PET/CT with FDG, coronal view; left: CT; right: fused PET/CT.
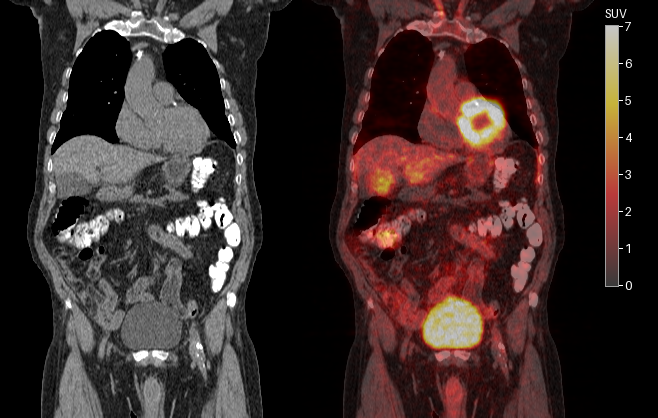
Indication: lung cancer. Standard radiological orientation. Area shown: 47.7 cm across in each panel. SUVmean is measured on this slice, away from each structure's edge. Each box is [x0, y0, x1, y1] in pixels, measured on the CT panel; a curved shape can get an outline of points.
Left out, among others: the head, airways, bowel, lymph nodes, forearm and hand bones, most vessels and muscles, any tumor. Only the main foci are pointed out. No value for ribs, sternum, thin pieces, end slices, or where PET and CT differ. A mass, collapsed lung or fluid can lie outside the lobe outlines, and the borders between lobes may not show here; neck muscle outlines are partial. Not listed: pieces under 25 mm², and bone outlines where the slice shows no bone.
The plane lies in the middle of the trunk.
Outlined structures:
Urinary bladder: [121, 302, 182, 346]; peak above SUV 7, the top of the scale
Gallbladder: [57, 172, 90, 198]; SUVmean 1.7 outside the focus, below the liver
Liver: [53, 135, 163, 183]; SUVmean 2.1 outside the focus
Right lower lobe: [51, 144, 58, 151]
Right middle lobe: [53, 105, 120, 145]; SUVmean 0.5, well below the liver
Left upper lobe: [163, 39, 235, 145]; SUVmean 0.5, well below the liver
Right upper lobe: [67, 30, 129, 106]; SUVmean 0.4, well below the liver
Pancreas: [167, 191, 188, 201] and [128, 195, 144, 201]; SUVmean 0.9, below the liver
Stomach: [161, 157, 190, 186] and [124, 189, 128, 192]; SUVmean 1.7, below the liver
Myocardium: outline 173,105 191,105 201,112 205,118 209,134 207,141 199,149 190,153 172,153 164,149 159,143 156,131 160,131 170,144 181,148 193,146 203,134 203,127 191,111 183,110 177,113 165,111; SUVmean 4.4, well above the liver
Right atrium: [115, 103, 153, 147]; SUVmean 1.1, below the liver
Left ventricle: [157, 111, 202, 147]; SUVmean 5.3, well above the liver
Right ventricle: [147, 135, 160, 149]
Aorta: [124, 56, 160, 125]; SUVmean 1.6, below the liver
Left external iliac or femoral artery: [191, 326, 204, 359]
Right external iliac or femoral artery: [98, 336, 107, 357]
Left femoral vein: [189, 337, 197, 361]
Portal and splenic vein: [142, 195, 168, 203]
Pulmonary artery: [152, 82, 172, 102]; SUVmean 1.6, below the liver
Left iliopsoas: [206, 296, 225, 353]; SUVmean 1.0
Right iliopsoas: [75, 311, 92, 350]; SUVmean 1.0
Left ilium: [226, 291, 235, 306]
Left pubic bone near the pubic tubercle: [152, 351, 167, 359]
Right pubic bone near the pubic tubercle: [133, 351, 147, 361]
Right ilium: [65, 298, 70, 306]
Right clavicle: [131, 11, 139, 18]
Sternum: [128, 19, 169, 40]
Right ribs: [105, 21, 118, 29] and [92, 30, 99, 33] and [76, 49, 80, 55] and [65, 67, 70, 76] and [63, 94, 66, 100] and [56, 112, 61, 121] and [49, 133, 55, 143] and [48, 159, 50, 170] and [49, 182, 52, 188]
Left ribs: [175, 30, 183, 38] and [198, 41, 205, 46] and [213, 60, 218, 66] and [220, 79, 223, 87] and [224, 99, 228, 108] and [228, 114, 233, 125] and [234, 131, 240, 141] and [236, 154, 241, 164] and [236, 174, 240, 183]
Focal uptake in the gallbladder, at [75, 178, 88, 190]: peak SUV 4.9 in this picture. Focal uptake in the liver, at [118, 174, 119, 177]: peak SUV 4.0 in this picture. Focal uptake in the lower neck, right of the midline, next to the right clavicle and the sternum, at [136, 4, 140, 18]: peak SUV 3.4 in this picture.
There is increased uptake outside the named organs at [81, 232, 86, 235] (peak SUV 4.7 in this picture).